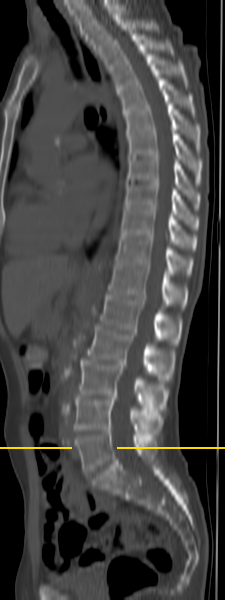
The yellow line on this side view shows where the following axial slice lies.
The line crosses the L5 vertebral body.
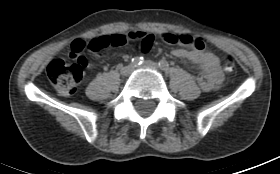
CT, axial slice, soft-tissue window.
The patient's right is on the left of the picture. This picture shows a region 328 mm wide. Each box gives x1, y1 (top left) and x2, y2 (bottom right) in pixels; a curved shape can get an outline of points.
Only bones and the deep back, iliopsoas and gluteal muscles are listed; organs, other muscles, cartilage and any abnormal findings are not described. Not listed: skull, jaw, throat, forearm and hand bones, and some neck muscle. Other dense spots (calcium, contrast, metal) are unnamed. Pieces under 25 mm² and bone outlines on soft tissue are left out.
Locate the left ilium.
Outline 251,79 254,81 253,91 220,111 203,134 199,129 199,115 229,98.
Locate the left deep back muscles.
At x1=150 y1=123 x2=196 y2=151.
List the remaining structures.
Right ilium: outline 29,83 58,103 92,113 96,132 94,139 87,140 81,126 70,114 30,99 25,92 25,86
Left gluteus medius: x1=216 y1=106 x2=236 y2=125
Right gluteus medius: outline 46,106 72,117 80,129 80,134 76,135 67,129 45,109
Right iliacus: x1=73 y1=104 x2=81 y2=106
Right psoas: x1=86 y1=71 x2=120 y2=100
Left psoas: x1=168 y1=69 x2=197 y2=99
Right deep back muscles: x1=98 y1=118 x2=137 y2=152
L5 vertebra: outline 140,69 158,73 168,93 183,104 175,107 167,105 165,109 171,119 161,116 151,122 145,128 143,137 138,122 124,117 118,118 125,107 125,100 121,97 110,104 122,92 130,76